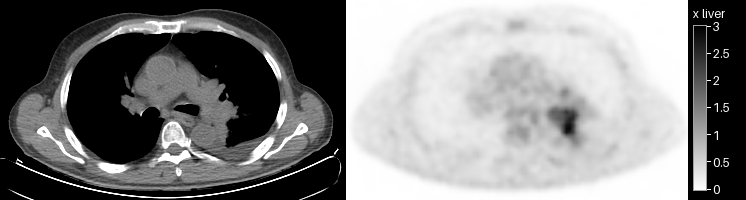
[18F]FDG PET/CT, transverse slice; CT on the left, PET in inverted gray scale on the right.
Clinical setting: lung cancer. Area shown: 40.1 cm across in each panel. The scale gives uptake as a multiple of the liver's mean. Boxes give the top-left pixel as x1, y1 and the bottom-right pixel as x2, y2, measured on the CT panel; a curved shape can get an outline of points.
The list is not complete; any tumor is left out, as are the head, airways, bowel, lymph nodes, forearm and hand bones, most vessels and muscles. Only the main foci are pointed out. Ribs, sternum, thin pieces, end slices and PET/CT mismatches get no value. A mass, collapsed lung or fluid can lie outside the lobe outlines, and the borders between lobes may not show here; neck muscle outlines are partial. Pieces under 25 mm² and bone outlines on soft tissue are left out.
Thoracic level.
[{"structure": "left lower lobe", "location": "x1=238 y1=118 x2=270 y2=135"}, {"structure": "right lower lobe", "location": "x1=86 y1=119 x2=160 y2=158", "uptake": "mean uptake 0.3 times the liver's"}, {"structure": "left upper lobe", "location": "x1=175 y1=31 x2=279 y2=120", "uptake": "mean uptake 0.2 times the liver's"}, {"structure": "right upper lobe", "location": "x1=67 y1=32 x2=168 y2=143", "uptake": "mean uptake 0.3 times the liver's"}, {"structure": "aorta", "location": "x1=147 y1=55 x2=175 y2=82 and x1=191 y1=123 x2=214 y2=146", "uptake": "mean uptake 0.8 times the liver's"}, {"structure": "pulmonary artery", "location": "x1=153 y1=66 x2=212 y2=105", "uptake": "mean uptake 0.8 times the liver's"}, {"structure": "left deep back muscles", "location": "x1=182 y1=160 x2=210 y2=177", "uptake": "mean uptake 0.4 times the liver's"}, {"structure": "right deep back muscles", "location": "x1=142 y1=162 x2=173 y2=179", "uptake": "mean uptake 0.4 times the liver's"}, {"structure": "left scapula", "location": "outline 301,123 307,128 304,132 292,136 277,151 264,157 267,152 275,150"}, {"structure": "right scapula", "location": "outline 43,126 61,143 66,152 72,156 81,158 84,162 80,162 63,152 52,138 38,133 38,129"}, {"structure": "sternum", "location": "x1=157 y1=22 x2=180 y2=32"}, {"structure": "vertebrae (parts of two levels)", "location": "x1=162 y1=122 x2=186 y2=147 and x1=150 y1=153 x2=189 y2=165 and x1=176 y1=168 x2=180 y2=175", "uptake": "mean uptake 1.1 times the liver's"}, {"structure": "right ribs", "location": "x1=102 y1=30 x2=118 y2=41 and x1=61 y1=73 x2=70 y2=107 and x1=66 y1=130 x2=83 y2=154 and x1=101 y1=163 x2=125 y2=172"}, {"structure": "left ribs", "location": "x1=220 y1=28 x2=235 y2=35 and x1=265 y1=53 x2=280 y2=79 and x1=277 y1=104 x2=285 y2=127 and outline 267,139 270,139 271,143 257,159 247,164 241,164 248,161 252,157 253,151 and x1=188 y1=143 x2=216 y2=161"}]
A focus of increased uptake lies in the chest, left of the midline, next to the aorta, at x1=202 y1=107 x2=233 y2=142; peak uptake 2.9 times the liver's mean.